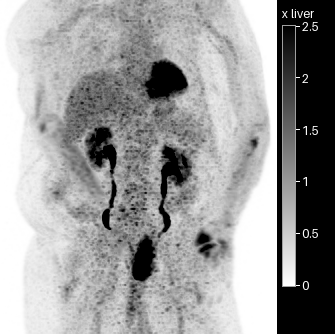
MIP of an FDG PET scan, right anterior oblique view, rotated 25°, shoulders to thighs, in inverted gray scale.
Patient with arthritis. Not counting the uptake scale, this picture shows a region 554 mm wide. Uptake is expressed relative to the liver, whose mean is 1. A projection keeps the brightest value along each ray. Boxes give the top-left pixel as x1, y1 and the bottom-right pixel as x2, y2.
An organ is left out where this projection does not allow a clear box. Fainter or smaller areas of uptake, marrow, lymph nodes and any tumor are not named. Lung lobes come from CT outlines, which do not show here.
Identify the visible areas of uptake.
Heart x1=116 y1=55 x2=189 y2=101: peak above the display maximum of 2.5 x liver. Liver, x1=61 y1=66 x2=155 y2=155, around 1.4 on the scale as projected. The right kidney is at x1=82 y1=121 x2=117 y2=173, peak above the display maximum of 2.5 x liver. The left kidney is at x1=158 y1=140 x2=196 y2=189, peak above the display maximum of 2.5 x liver.
There is a focus of increased uptake in or next to an arm or hand (peak above the display maximum of 2.5 x liver), at x1=195 y1=232 x2=210 y2=244. Focal uptake in or next to an arm or hand, at x1=198 y1=243 x2=214 y2=256: peak above the display maximum of 2.5 x liver.
Further areas of uptake project over the abdomen or pelvis at x1=158 y1=163 x2=177 y2=210, x1=108 y1=179 x2=117 y2=208 and x1=101 y1=208 x2=111 y2=230; highest among them: peak above the display maximum of 2.5 x liver.